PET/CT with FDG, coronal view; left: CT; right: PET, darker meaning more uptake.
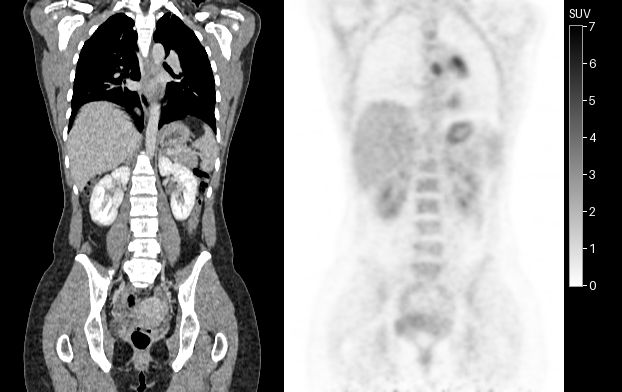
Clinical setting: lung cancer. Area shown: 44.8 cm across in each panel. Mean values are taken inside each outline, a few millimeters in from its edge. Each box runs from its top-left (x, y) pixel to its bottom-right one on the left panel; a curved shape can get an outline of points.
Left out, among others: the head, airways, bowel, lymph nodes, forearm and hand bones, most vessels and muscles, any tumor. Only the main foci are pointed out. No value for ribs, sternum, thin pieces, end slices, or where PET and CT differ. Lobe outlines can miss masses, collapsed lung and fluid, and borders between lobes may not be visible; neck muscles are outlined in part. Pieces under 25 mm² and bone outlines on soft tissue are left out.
The plane lies in the middle of the trunk.
[{"structure": "left adrenal", "location": "(158, 148) to (162, 157)"}, {"structure": "right adrenal", "location": "(123, 158) to (130, 164)"}, {"structure": "left kidney", "location": "(158, 158) to (197, 218)", "uptake": "mean SUV 1.9, similar to the liver"}, {"structure": "right kidney", "location": "(88, 165) to (129, 224)", "uptake": "mean SUV 2.1, above the liver"}, {"structure": "liver", "location": "(67, 101) to (133, 190)", "uptake": "mean SUV 1.8"}, {"structure": "lower lobe of the left lung", "location": "(158, 69) to (216, 132)", "uptake": "mean SUV 0.5, well below the liver"}, {"structure": "lower lobe of the right lung", "location": "(68, 56) to (142, 130)", "uptake": "mean SUV 0.5, well below the liver"}, {"structure": "upper lobe of the left lung", "location": "(154, 13) to (214, 85)", "uptake": "mean SUV 0.5, well below the liver"}, {"structure": "upper lobe of the right lung", "location": "(76, 13) to (136, 67)", "uptake": "mean SUV 0.5, well below the liver"}, {"structure": "pancreas", "location": "(171, 152) to (195, 162)"}, {"structure": "spleen", "location": "(192, 126) to (216, 172) and (187, 158) to (195, 164)", "uptake": "mean SUV 1.6, similar to the liver"}, {"structure": "stomach with its contents", "location": "(159, 122) to (188, 147)", "uptake": "mean SUV 2.6, above the liver"}, {"structure": "aorta", "location": "(145, 99) to (159, 157) and (151, 43) to (164, 67)", "uptake": "mean SUV 1.4, below the liver"}, {"structure": "IVC", "location": "(127, 129) to (136, 158)"}, {"structure": "portal or splenic vein", "location": "(167, 150) to (180, 155)"}, {"structure": "pulmonary artery", "location": "(170, 60) to (179, 70)", "uptake": "no mean, as the focus overlaps it"}, {"structure": "left gluteus maximus", "location": "outline (224, 298) (230, 304) (234, 319) (233, 359) (227, 391) (210, 391) (215, 373) (223, 367) (231, 352) (231, 338) (223, 316)", "uptake": "mean SUV 0.4"}, {"structure": "right gluteus maximus", "location": "(48, 351) to (73, 391) and (46, 306) to (58, 344)", "uptake": "mean SUV 0.4"}, {"structure": "left gluteus medius", "location": "(196, 261) to (226, 331)", "uptake": "mean SUV 0.5"}, {"structure": "right gluteus medius", "location": "(55, 263) to (86, 333)", "uptake": "mean SUV 0.5"}, {"structure": "left gluteus minimus", "location": "(198, 311) to (207, 325)"}, {"structure": "right gluteus minimus", "location": "(86, 300) to (87, 307)"}, {"structure": "left psoas muscle", "location": "(156, 182) to (178, 258)", "uptake": "mean SUV 0.8"}, {"structure": "left iliacus muscle", "location": "(179, 263) to (191, 278)"}, {"structure": "right psoas muscle", "location": "(107, 189) to (129, 260)", "uptake": "mean SUV 0.6"}, {"structure": "right iliacus muscle", "location": "(93, 261) to (101, 269)"}, {"structure": "left iliac bone, acetabulum and ischium", "location": "outline (201, 251) (207, 251) (209, 258) (204, 261) (202, 267) (198, 270) (193, 289) (192, 305) (198, 326) (197, 333) (195, 334) (192, 352) (184, 360) (183, 365) (178, 370) (174, 370) (172, 362) (179, 352) (180, 326) (182, 322) (182, 308) (178, 297) (179, 287) (189, 277)", "uptake": "mean SUV 1.1"}, {"structure": "right iliac bone, acetabulum and ischium", "location": "(76, 253) to (109, 370)", "uptake": "mean SUV 1.0"}, {"structure": "sacrum", "location": "(133, 281) to (147, 286)"}, {"structure": "left clavicle", "location": "(196, 13) to (207, 20)"}, {"structure": "right clavicle", "location": "(68, 0) to (91, 12)", "uptake": "mean SUV 1.1"}, {"structure": "left femur", "location": "(211, 334) to (226, 361)", "uptake": "mean SUV 0.3"}, {"structure": "right femur", "location": "(57, 334) to (72, 361)", "uptake": "mean SUV 0.3"}, {"structure": "left humerus", "location": "(232, 21) to (238, 29)"}, {"structure": "right humerus", "location": "(52, 13) to (56, 18)"}, {"structure": "left scapula", "location": "(206, 21) to (231, 59) and (221, 9) to (242, 22)", "uptake": "mean SUV 0.8"}, {"structure": "right scapula", "location": "(58, 11) to (83, 50) and (45, 0) to (65, 14)", "uptake": "mean SUV 1.0"}, {"structure": "vertebrae (parts of 11 levels)", "location": "(130, 0) to (138, 1) and (151, 0) to (159, 1) and (121, 0) to (137, 10) and (149, 0) to (167, 14) and (135, 15) to (153, 27) and (137, 30) to (152, 42) and (139, 43) to (148, 55) and (133, 158) to (153, 173) and (130, 176) to (156, 192) and (130, 197) to (156, 215) and (131, 218) to (156, 235) and (128, 238) to (159, 256) and (123, 259) to (161, 280)", "uptake": "mean SUV 1.9"}, {"structure": "right ribs", "location": "(115, 2) to (122, 8) and (126, 13) to (133, 18) and (88, 26) to (97, 33) and (78, 41) to (82, 50) and (73, 54) to (77, 63) and (70, 71) to (73, 82) and (67, 90) to (72, 100) and (66, 109) to (70, 117) and (63, 128) to (66, 140) and (65, 156) to (68, 166) and (73, 186) to (76, 192)"}, {"structure": "left ribs", "location": "(165, 2) to (181, 16) and (156, 13) to (161, 18) and (195, 32) to (202, 38) and (205, 47) to (209, 55) and (210, 62) to (216, 70) and (215, 75) to (218, 85) and (215, 92) to (219, 100) and (215, 109) to (218, 119) and (217, 129) to (219, 142) and (215, 159) to (218, 168) and (207, 188) to (211, 196)"}]
There is a focus of increased uptake at the edge of the pulmonary artery (SUV up to 5.0 here), at (163, 56) to (178, 68). There is a focus of increased uptake in the chest, near the midline, next to the aorta (SUV up to 4.3 here), at (146, 64) to (154, 70). Focal uptake in the chest, left of the midline, next to the lower lobe of the left lung and the pulmonary artery, at (176, 73) to (180, 74): SUV up to 2.8 here.